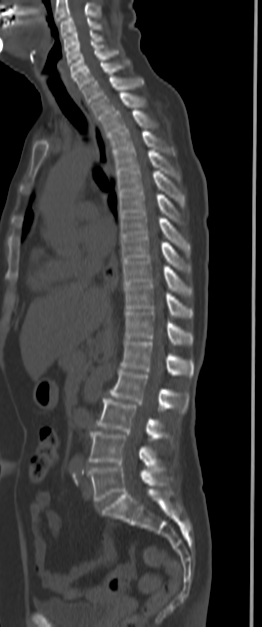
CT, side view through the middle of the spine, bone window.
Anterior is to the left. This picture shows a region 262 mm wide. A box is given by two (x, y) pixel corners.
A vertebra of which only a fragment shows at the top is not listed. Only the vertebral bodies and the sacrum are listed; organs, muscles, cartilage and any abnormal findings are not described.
[{"structure": "C2", "location": "(54, 0)-(69, 20) (only partly shown)"}, {"structure": "C3", "location": "(60, 20)-(74, 33)"}, {"structure": "C4", "location": "(65, 35)-(77, 46)"}, {"structure": "C5", "location": "(65, 49)-(79, 59)"}, {"structure": "C6", "location": "(70, 62)-(84, 73)"}, {"structure": "C7", "location": "(76, 71)-(91, 84)"}, {"structure": "T1", "location": "(84, 85)-(100, 99)"}, {"structure": "T2", "location": "(92, 100)-(110, 116)"}, {"structure": "T3", "location": "(103, 115)-(122, 132)"}, {"structure": "T4", "location": "(109, 132)-(131, 151)"}, {"structure": "T5", "location": "(115, 150)-(136, 170)"}, {"structure": "T6", "location": "(117, 171)-(140, 191)"}, {"structure": "T7", "location": "(120, 194)-(145, 212)"}, {"structure": "T8", "location": "(120, 216)-(146, 236)"}, {"structure": "T9", "location": "(121, 237)-(148, 257)"}, {"structure": "T10", "location": "(123, 261)-(151, 281)"}, {"structure": "T11", "location": "(126, 288)-(152, 308)"}, {"structure": "T12", "location": "(126, 315)-(152, 335)"}, {"structure": "L1", "location": "(123, 342)-(151, 368)"}, {"structure": "L2", "location": "(112, 372)-(146, 400)"}, {"structure": "L3", "location": "(101, 399)-(134, 428)"}, {"structure": "L4", "location": "(90, 432)-(123, 461)"}, {"structure": "L5", "location": "(89, 468)-(123, 497)"}, {"structure": "sacrum and coccyx", "location": "(102, 489)-(192, 617)"}]